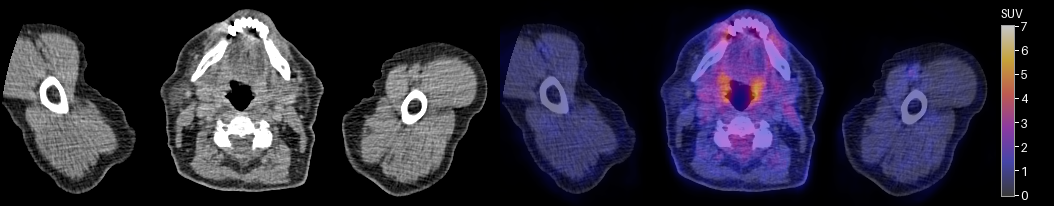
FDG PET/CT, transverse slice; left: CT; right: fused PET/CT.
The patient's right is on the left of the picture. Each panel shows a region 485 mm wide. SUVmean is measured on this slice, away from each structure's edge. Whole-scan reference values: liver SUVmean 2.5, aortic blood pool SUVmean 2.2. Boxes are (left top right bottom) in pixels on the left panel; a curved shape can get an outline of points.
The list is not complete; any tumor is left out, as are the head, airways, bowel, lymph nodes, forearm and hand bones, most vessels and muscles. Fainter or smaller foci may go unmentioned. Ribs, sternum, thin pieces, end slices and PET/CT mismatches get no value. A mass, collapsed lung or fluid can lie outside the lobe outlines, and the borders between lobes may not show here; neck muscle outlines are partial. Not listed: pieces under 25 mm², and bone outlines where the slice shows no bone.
Level of the middle cervical spine.
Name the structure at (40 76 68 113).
Right humerus, mean SUV 0.7.
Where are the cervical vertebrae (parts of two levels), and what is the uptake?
At (215 117 270 145) and (260 131 271 145) and (254 137 257 147); mean SUV 2.2.
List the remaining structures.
Left humerus: (401 90 426 124); mean SUV 0.8
There is a focus of increased uptake at the level of the middle of the neck, left of the midline, in front of the spine (SUV up to 5.2 here), at (249 78 263 103). Focal uptake at the level of the middle of the neck, right of the midline, in front of the spine, at (218 72 231 102): SUV up to 4.7 here.